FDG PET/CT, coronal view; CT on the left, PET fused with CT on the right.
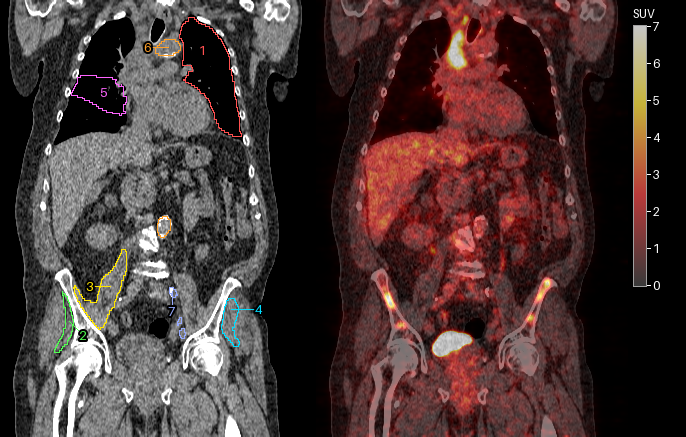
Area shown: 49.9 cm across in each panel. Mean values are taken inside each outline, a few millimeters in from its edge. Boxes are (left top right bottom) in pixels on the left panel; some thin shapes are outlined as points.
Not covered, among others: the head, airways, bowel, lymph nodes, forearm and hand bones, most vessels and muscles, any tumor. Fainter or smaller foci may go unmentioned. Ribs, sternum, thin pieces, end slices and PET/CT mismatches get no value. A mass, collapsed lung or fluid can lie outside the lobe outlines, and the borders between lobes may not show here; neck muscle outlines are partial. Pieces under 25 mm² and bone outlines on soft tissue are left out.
The plane lies in the middle of the trunk.
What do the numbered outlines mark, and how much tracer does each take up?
1: upper lobe of the left lung, mean SUV 0.5
2: right gluteus minimus, mean SUV 0.7
3: right iliopsoas muscle, mean SUV 0.6
4: left gluteus minimus, mean SUV 0.6
5: middle lobe of the right lung, mean SUV 0.7
6: aorta, mean SUV 2.0
7: left iliac artery
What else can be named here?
Bladder: (116 334 164 359); peak above the display maximum of SUV 7
Gallbladder: (84 180 107 203); mean SUV 1.2
Right kidney: (85 223 116 248)
Liver: outline 91,131 123,133 124,137 130,137 136,143 149,143 155,148 161,148 164,144 176,145 163,147 158,153 157,151 152,151 150,162 144,166 122,160 97,177 89,189 78,217 60,247 54,237 52,226 49,158 56,144; mean SUV 2.6
Lower lobe of the right lung: (55 96 126 142); mean SUV 0.4
Upper lobe of the right lung: (79 19 134 78); mean SUV 0.5
Pancreas: (136 180 154 205) and (175 171 193 185); mean SUV 1.3
Stomach with its contents: (185 144 211 168); mean SUV 1.3
Heart muscle: outline 183,90 196,90 199,92 205,99 210,113 207,127 189,136 177,136 164,128 165,126 171,129 190,129 200,123 202,109 196,99 192,97 176,97; mean SUV 1.1
Left atrium: (135 86 174 125); mean SUV 1.9
Right atrium: (133 113 148 128); mean SUV 1.4
Left ventricle: (166 98 201 128); mean SUV 1.6
Right iliac artery: (115 296 129 307)
Left iliac vein: (148 279 168 301) and (171 330 176 340); mean SUV 1.2
Right iliac vein: (126 276 142 295) and (108 324 117 335); mean SUV 1.7
IVC: (124 122 151 143) and (147 214 151 215); mean SUV 2.0
Portal or splenic vein: (134 171 154 181) and (120 161 126 168) and (172 182 178 187)
Pulmonary artery: (130 62 176 82); mean SUV 1.9
Left gluteus medius: (236 296 251 337); mean SUV 0.6
Right gluteus medius: (38 291 62 353); mean SUV 0.6
Left iliopsoas muscle: (175 274 222 333) and outline 227,362 229,362 229,368 224,384 224,389 221,395 218,395 216,393 216,386 218,383 222,382 225,376; mean SUV 0.7
Left iliac bone and acetabulum: outline 227,278 235,278 239,281 239,284 234,286 226,296 218,324 217,337 219,342 217,344 203,344 195,352 189,353 187,367 183,368 183,345 189,336 208,322 222,295 222,289; mean SUV 0.6 away from the foci
Left ischiopubic ramus: (161 388 171 404); mean SUV 1.0
Right iliac bone and acetabulum: outline 63,268 67,268 70,274 72,292 79,307 104,338 107,357 111,366 109,372 105,370 105,360 95,352 89,348 72,348 71,346 76,329 74,315 60,281 54,278 55,274; mean SUV 1.0 away from the focus
Right ischiopubic ramus: (121 388 132 402)
Left femur: (191 343 222 376) and (225 414 240 436); mean SUV 0.6
Right femur: (52 345 101 436) and (77 399 82 406); mean SUV 0.6
Left humerus: (264 0 289 22); mean SUV 0.5
Right humerus: (24 0 55 16); mean SUV 0.4
Left scapula: (239 0 252 10); mean SUV 0.9
Right scapula: (66 0 81 5)
Vertebrae (parts of three levels): (156 0 173 5) and (140 240 155 250) and (142 261 165 267) and (141 272 167 278)
Right ribs: (113 11 123 18) and (96 21 104 27) and (83 36 90 44) and (77 53 83 59) and (72 69 78 78) and (65 88 69 97) and (57 111 62 121) and (46 144 50 153) and (43 180 48 190) and (40 201 45 209)
Left ribs: (197 17 209 23) and (216 30 222 37) and (228 49 232 55) and (232 66 236 74) and (235 86 239 95) and (239 111 243 119) and (243 135 248 143) and (249 165 253 175) and (249 193 257 203) and (255 214 259 217)
On PET there is increased uptake at (116 330 155 355), in or next to the bladder (peak above the display maximum of SUV 7).
Increased uptake in the chest, right of the midline, next to the upper lobe of the right lung and the pulmonary artery covers (130 30 150 68) (peak above the display maximum of SUV 7). There is a focus of increased uptake in the right iliac bone (peak above the display maximum of SUV 7), at (68 293 77 307). Focal uptake in the left iliac bone, at (228 279 232 288): SUV up to 6.6 here. A focus of increased uptake lies in the lower neck or upper chest, right of the midline, at (145 15 151 23); SUV up to 5.8 here. There is a focus of increased uptake in the left iliac bone (SUV up to 5.4 here), at (211 315 216 320). Focal uptake in the left iliac bone, at (221 291 226 299): SUV up to 5.3 here.